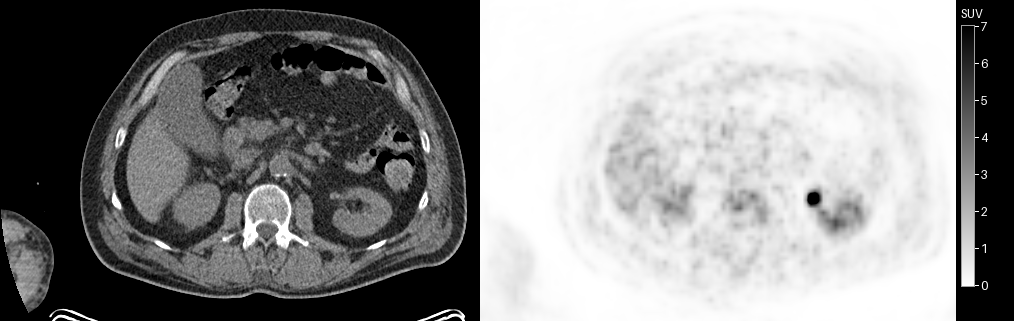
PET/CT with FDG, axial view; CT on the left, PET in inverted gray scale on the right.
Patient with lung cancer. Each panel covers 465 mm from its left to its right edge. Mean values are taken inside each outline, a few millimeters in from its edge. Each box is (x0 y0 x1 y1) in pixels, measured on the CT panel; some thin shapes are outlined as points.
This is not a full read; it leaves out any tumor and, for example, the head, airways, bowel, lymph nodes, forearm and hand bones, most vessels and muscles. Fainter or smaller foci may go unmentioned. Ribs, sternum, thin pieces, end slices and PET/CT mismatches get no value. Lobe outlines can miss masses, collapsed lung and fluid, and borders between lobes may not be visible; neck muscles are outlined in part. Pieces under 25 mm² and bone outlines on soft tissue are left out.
Abdominal level.
Structures:
- Gallbladder: (161 65 214 152); SUVmean 0.7
- Left kidney: (332 187 391 235); SUVmean 2.7
- Right kidney: (172 182 220 228); SUVmean 2.3
- Liver: (126 82 188 221); SUVmean 1.6
- Pancreas: (244 121 279 140); SUVmean 1.0
- Aorta: (268 154 291 176); SUVmean 1.2
- Inferior vena cava: (234 149 257 168); SUVmean 0.7
- Left deep back muscles: (272 245 347 285); SUVmean 0.7
- Right deep back muscles: (186 242 260 283); SUVmean 0.7
- Left psoas: (295 193 311 231); SUVmean 0.6
- Right psoas: (224 195 240 226); SUVmean 0.5
- Vertebra: (241 184 307 248) and (222 234 234 240); SUVmean 2.0
- Right ribs: (115 129 125 146) and (112 192 120 208) and (155 241 168 248)
- Left ribs: (420 130 428 151) and (420 192 427 208) and (369 239 385 248)
Increased uptake in or close to the left kidney lies at (327 191 340 206) and (352 219 360 227); brightest of these: peak above SUV 7, the top of the scale.